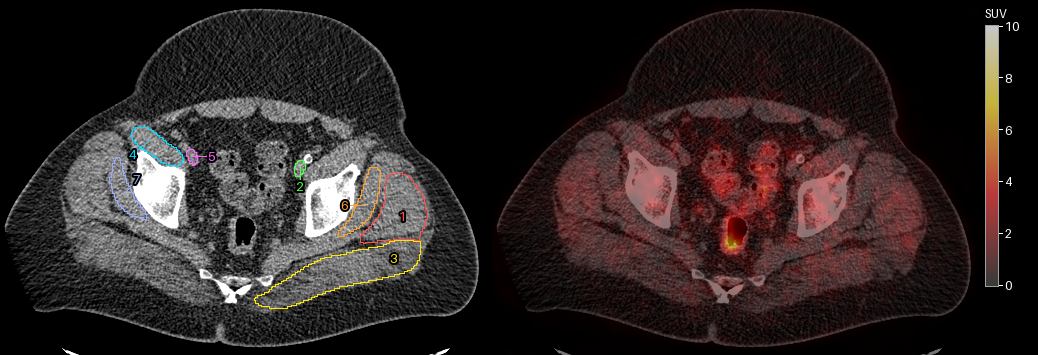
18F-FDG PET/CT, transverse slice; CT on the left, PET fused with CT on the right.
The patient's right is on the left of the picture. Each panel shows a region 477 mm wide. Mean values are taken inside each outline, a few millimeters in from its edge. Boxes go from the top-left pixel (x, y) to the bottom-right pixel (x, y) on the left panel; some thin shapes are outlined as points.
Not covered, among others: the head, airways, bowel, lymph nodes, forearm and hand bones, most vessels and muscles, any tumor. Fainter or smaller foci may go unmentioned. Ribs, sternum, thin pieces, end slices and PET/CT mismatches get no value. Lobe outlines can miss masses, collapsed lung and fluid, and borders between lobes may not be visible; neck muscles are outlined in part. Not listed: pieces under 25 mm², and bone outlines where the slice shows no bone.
The slice passes through the pelvis.
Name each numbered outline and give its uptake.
1: left gluteus medius, mean SUV 1.2
2: left external iliac or femoral vein
3: left gluteus maximus, mean SUV 0.9
4: right iliopsoas muscle, mean SUV 1.1
5: right external iliac or femoral vein
6: left gluteus minimus, mean SUV 0.8
7: right gluteus minimus, mean SUV 1.1
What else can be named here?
Left external iliac artery: (304, 154) to (313, 163)
Right external iliac or femoral artery: (178, 141) to (188, 149)
Right gluteus maximus: (71, 217) to (205, 302); mean SUV 0.9
Right gluteus medius: (64, 154) to (111, 219); mean SUV 1.3
Left iliopsoas muscle: (308, 140) to (365, 177); mean SUV 1.3
Left iliac bone and acetabulum: (306, 163) to (359, 237); mean SUV 1.8
Right iliac bone and acetabulum: (134, 150) to (185, 228); mean SUV 1.6
Sacrum: outline (200, 269) (210, 272) (215, 280) (231, 275) (253, 282) (245, 293) (234, 295) (234, 302) (228, 302) (217, 281) (201, 277) and (257, 275) to (273, 285); mean SUV 1.2
There is increased uptake outside the named organs at (232, 232) to (248, 250) and (270, 185) to (275, 194) (highest among them: SUV up to 6.7 here).